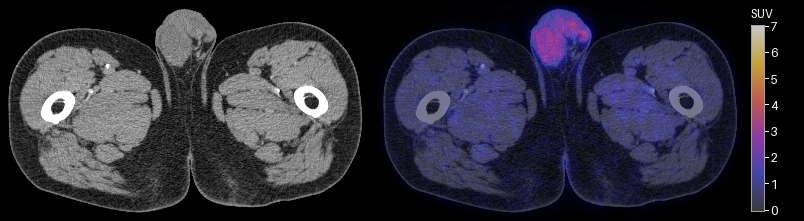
FDG PET/CT, transverse slice; left: CT; right: fused PET/CT.
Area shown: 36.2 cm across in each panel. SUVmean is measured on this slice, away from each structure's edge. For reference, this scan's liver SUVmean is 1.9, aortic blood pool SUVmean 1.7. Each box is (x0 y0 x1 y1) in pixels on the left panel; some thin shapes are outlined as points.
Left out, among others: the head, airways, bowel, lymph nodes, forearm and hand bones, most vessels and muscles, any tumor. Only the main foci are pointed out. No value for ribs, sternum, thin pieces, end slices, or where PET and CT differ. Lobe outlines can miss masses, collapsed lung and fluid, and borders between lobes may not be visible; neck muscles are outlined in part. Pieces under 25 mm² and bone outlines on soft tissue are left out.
Level of the upper thighs, below the pelvic bones.
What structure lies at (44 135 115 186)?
Right gluteus maximus, SUVmean about 0.5.
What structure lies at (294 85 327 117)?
Left femur, SUVmean about 0.4.
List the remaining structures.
Left gluteus maximus: (273 130 326 181); SUVmean about 0.5
Right femur: (41 91 74 123); SUVmean about 0.3